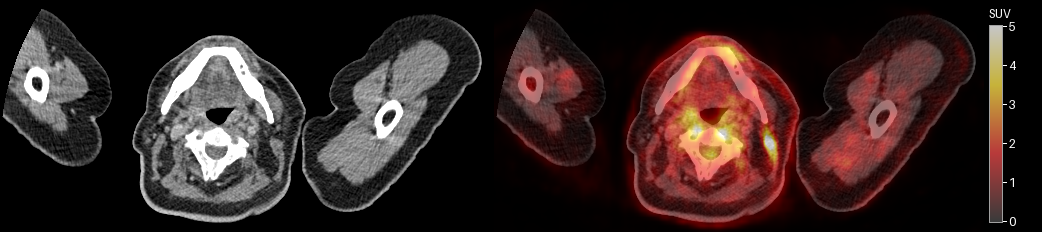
FDG PET/CT, transverse slice; CT on the left, PET fused with CT on the right.
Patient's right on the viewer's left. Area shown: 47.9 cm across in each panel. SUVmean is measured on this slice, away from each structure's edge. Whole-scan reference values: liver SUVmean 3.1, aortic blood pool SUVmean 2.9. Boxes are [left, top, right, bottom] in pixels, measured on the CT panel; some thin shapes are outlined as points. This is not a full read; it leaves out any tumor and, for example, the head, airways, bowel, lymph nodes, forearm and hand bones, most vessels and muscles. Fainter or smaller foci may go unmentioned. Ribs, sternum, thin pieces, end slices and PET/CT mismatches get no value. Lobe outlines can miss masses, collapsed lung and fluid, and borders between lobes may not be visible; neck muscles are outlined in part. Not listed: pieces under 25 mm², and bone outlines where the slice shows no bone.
Level of the upper cervical spine.
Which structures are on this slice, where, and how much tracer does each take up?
The left humerus is at [375, 99, 402, 138], SUVmean about 0.7. Right humerus [24, 66, 48, 102]: SUVmean about 1.2. Cervical vertebra [186, 127, 248, 179]: SUVmean about 2.4.
Focal uptake at the level of the upper neck, far left of the midline, at [271, 134, 279, 150]: peak over SUV 5, where the scale ends. A focus of increased uptake lies at the level of the upper neck, left of the midline, next to the spine, at [224, 129, 233, 139]; peak over SUV 5, where the scale ends. A focus of increased uptake lies at the level of the upper neck, right of the midline, next to the spine, at [199, 125, 207, 134]; peak over SUV 5, where the scale ends. At the edge of a vertebra, degenerative change or muscle can take up FDG; infection, inflammation or a tumor can look the same.